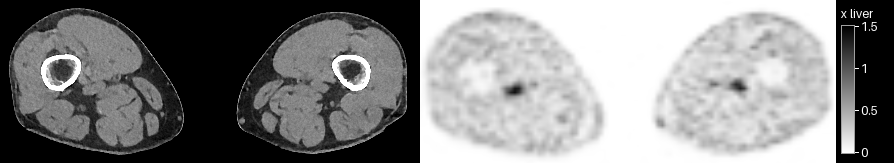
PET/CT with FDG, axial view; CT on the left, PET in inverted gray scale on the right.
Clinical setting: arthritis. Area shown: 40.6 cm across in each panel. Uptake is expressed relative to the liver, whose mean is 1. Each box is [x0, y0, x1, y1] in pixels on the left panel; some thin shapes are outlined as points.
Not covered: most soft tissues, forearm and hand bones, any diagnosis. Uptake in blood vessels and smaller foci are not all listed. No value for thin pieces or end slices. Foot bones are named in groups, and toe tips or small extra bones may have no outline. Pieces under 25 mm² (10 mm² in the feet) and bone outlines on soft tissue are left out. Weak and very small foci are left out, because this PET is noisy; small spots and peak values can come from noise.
The slice passes through the thighs.
The left femur is at [332, 53, 371, 91], mean uptake 0.1 times the liver's. The right femur is at [40, 53, 80, 89], mean uptake 0.1 times the liver's.
Focal uptake in the right thigh, at [86, 84, 102, 95]: peak uptake 1.4 times the liver's mean. A blood vessel, other physiologic uptake, inflammation or a lesion can look like this.